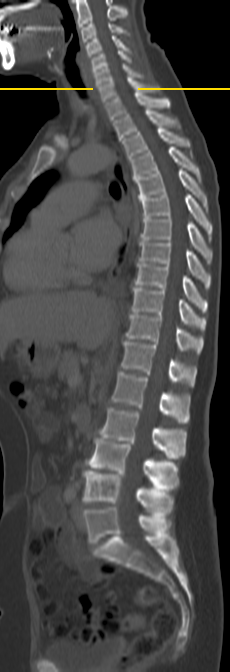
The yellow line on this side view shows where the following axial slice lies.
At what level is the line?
Level: C7.
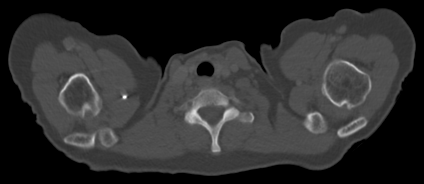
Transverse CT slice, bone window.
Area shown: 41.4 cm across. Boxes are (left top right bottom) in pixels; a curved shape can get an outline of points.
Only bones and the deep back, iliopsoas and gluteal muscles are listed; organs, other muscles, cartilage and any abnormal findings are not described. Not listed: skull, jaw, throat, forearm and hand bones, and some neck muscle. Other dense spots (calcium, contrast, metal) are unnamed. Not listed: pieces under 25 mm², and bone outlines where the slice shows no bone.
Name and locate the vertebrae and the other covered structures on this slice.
C7: outline 204,89 215,89 240,101 235,102 229,97 228,105 203,105 197,109 198,116 210,126 214,126 227,109 237,109 237,116 226,120 218,131 218,151 212,151 212,135 203,125 186,120 185,110 175,110 184,103 191,106 190,100. Part of T1 at (238 111 252 122). The left clavicle is at (303 112 326 132). Right clavicle: (99 128 117 146). Left humerus at (322 59 371 109). Right humerus: (58 72 100 117). Left scapula: (338 116 366 137). Right scapula: (65 127 102 148). The left paraspinal muscles (part) are at (221 123 248 148). Right paraspinal muscles (part) at (178 124 206 147).